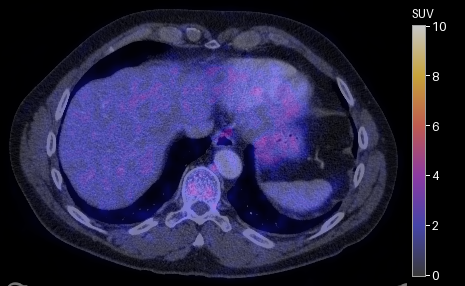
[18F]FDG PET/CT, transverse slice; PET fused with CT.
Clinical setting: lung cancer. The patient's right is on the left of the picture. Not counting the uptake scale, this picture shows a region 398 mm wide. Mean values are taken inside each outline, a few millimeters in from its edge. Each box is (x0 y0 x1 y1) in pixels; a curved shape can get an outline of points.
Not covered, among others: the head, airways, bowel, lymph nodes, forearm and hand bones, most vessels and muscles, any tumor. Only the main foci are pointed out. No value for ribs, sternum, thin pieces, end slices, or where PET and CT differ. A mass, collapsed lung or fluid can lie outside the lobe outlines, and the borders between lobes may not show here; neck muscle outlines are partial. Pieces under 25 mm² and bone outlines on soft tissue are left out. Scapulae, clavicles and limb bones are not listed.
Lower chest and upper abdomen.
The liver is at (59 66 212 208), SUVmean 1.9. The left lower lobe is at outline 247,148 252,148 258,190 279,214 295,220 311,220 331,213 300,233 270,234 247,224 229,200 229,191 235,187 246,165 244,152 and (353 132 357 154), SUVmean 0.6. Right lower lobe, outline 204,138 209,140 208,147 185,164 171,196 146,219 129,224 109,224 85,213 70,194 65,178 75,194 93,208 102,211 126,208 162,176 173,144, SUVmean 0.7. Right middle lobe: outline 139,41 166,46 163,50 142,54 140,62 134,65 124,65 106,76 93,77 75,90 76,84 96,63. Left upper lobe: (338 91 346 105). The spleen is at (261 178 331 210), SUVmean 1.5. The stomach is at (261 124 303 160), SUVmean 2.7. The myocardium is at (253 77 312 131). Right ventricle, (221 61 297 111), SUVmean 2.0. Aorta, (215 149 241 179), SUVmean 1.5. Inferior vena cava (179 121 212 137): SUVmean 1.4. Left deep back muscles (206 226 258 262): SUVmean 0.7. Right deep back muscles, (129 223 194 253), SUVmean 0.8. Vertebrae (parts of two levels) (166 168 231 231) and (195 234 203 245): SUVmean 2.4. Right ribs at (56 91 69 119) and (47 132 55 156) and (52 169 61 188) and (69 206 104 233) and (130 218 157 233). Left ribs at (338 78 352 103) and (358 128 366 148) and (353 164 363 187) and (309 214 343 239) and (242 228 272 247).